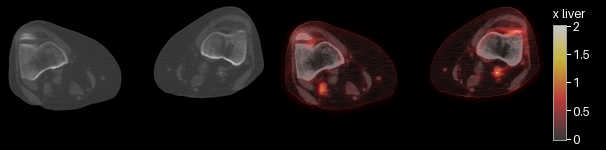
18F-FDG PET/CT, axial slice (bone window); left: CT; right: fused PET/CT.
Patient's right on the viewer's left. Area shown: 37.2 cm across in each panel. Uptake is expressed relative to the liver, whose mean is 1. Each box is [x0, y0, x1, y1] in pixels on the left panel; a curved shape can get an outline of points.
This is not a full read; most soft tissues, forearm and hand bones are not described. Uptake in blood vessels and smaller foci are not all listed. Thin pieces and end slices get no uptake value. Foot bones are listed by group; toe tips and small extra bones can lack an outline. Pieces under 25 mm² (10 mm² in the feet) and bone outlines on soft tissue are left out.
At or near the knees.
| Structure | Location | Uptake |
|---|---|---|
| left femur | [200, 30, 246, 65] | mean uptake 0.1 times the liver's away from the focus |
| right femur | [19, 42, 67, 80] | mean uptake 0.1 times the liver's |
| right patella | [19, 30, 35, 39] | - |
Focal uptake at the edge of the left femur, at [232, 31, 239, 32]: peak uptake 0.9 times the liver's mean. A blood vessel, other physiologic uptake, inflammation or a lesion can look like this.